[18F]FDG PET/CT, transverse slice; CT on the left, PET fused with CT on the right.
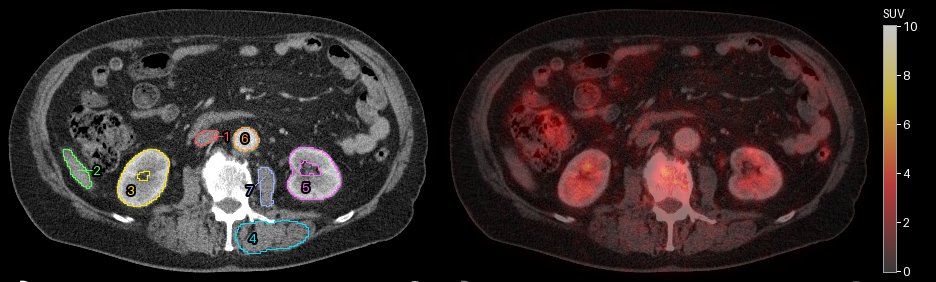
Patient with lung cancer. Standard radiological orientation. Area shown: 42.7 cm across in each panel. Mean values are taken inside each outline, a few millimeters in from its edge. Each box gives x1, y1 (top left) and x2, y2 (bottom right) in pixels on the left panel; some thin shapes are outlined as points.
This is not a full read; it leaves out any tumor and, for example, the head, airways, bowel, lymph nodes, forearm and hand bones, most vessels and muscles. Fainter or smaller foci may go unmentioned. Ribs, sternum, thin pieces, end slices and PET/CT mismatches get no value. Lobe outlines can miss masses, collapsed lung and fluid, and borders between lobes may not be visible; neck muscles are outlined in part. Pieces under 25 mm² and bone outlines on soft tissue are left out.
The slice passes through the abdomen.
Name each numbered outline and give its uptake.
1: IVC, mean SUV 1.1
2: liver
3: right kidney, mean SUV 2.8
4: left paraspinal muscles, mean SUV 0.8
5: left kidney, mean SUV 2.5
6: aorta, mean SUV 1.7
7: left psoas muscle, mean SUV 0.7
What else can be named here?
Right paraspinal muscles: x1=154 y1=218 x2=223 y2=251; mean SUV 0.8
Right psoas muscle: x1=181 y1=169 x2=199 y2=205; mean SUV 1.0
Vertebra: outline 218,152 227,160 233,158 238,163 246,163 251,181 246,205 255,214 273,221 267,222 259,217 250,219 248,214 235,219 231,223 231,249 226,249 226,221 218,220 214,209 234,214 243,203 228,196 215,200 203,180 207,161; mean SUV 3.3
Right rib: x1=112 y1=214 x2=131 y2=220
Left rib: x1=337 y1=210 x2=353 y2=220
On PET there is increased uptake at x1=142 y1=162 x2=150 y2=170, in or next to the right kidney (SUV up to 5.1 here).